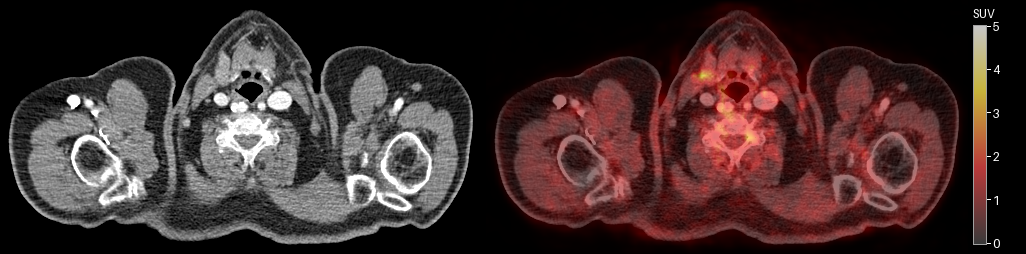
FDG PET/CT, transverse slice; left: CT; right: fused PET/CT.
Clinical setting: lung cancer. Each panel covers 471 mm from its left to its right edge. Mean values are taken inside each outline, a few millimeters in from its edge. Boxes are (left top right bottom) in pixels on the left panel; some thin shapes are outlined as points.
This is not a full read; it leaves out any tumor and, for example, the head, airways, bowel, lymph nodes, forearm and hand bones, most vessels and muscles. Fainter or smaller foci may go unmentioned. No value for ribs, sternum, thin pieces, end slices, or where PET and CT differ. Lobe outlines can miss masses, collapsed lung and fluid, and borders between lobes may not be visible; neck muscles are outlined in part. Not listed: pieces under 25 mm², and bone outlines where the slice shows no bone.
Middle of the neck.
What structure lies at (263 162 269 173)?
Left deep back muscles (part).
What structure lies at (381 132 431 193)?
Left humerus, SUVmean 0.5.
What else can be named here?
Right scapula: (99 173 131 205); SUVmean 0.8
Left clavicle: (345 174 375 200); SUVmean 0.5
Left scapula: (376 191 410 210) and (362 154 366 165); SUVmean 0.6
Right clavicle: (130 177 143 196)
Right humerus: (71 135 121 187); SUVmean 0.5
Cervical vertebra: (216 119 278 167); SUVmean 1.9